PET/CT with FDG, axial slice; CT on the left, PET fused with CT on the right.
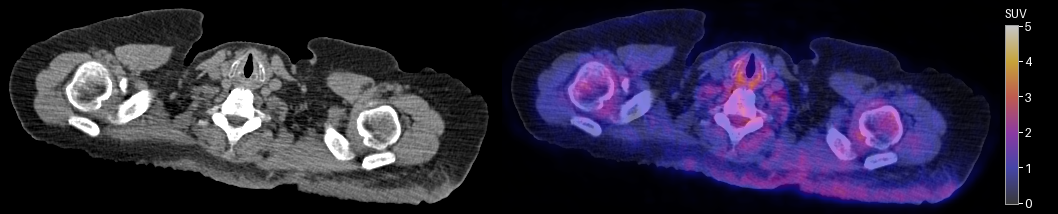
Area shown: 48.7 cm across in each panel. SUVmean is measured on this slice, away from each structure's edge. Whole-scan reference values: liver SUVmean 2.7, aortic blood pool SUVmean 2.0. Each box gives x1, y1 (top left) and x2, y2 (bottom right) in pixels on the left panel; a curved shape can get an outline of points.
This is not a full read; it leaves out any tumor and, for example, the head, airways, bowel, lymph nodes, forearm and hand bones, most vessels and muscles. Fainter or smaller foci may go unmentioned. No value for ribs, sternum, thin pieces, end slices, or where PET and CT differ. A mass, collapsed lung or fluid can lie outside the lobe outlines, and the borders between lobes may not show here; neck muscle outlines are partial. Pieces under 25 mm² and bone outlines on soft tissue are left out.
Level of the lower cervical spine.
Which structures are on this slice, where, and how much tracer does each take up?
Anatomy and uptake:
- Left thyroid lobe: x1=267 y1=70 x2=271 y2=78
- Right thyroid lobe: x1=222 y1=66 x2=227 y2=75
- Left deep back muscles (part): x1=237 y1=133 x2=265 y2=158; SUVmean 1.6
- Right deep back muscles (part): x1=198 y1=125 x2=225 y2=150; SUVmean 1.2
- Left clavicle: x1=324 y1=128 x2=353 y2=158; SUVmean 1.6
- Right clavicle: x1=108 y1=92 x2=152 y2=121; SUVmean 0.9
- Left humerus: x1=357 y1=105 x2=400 y2=150; SUVmean 1.6
- Right humerus: x1=67 y1=62 x2=111 y2=111; SUVmean 1.6
- Left scapula: x1=363 y1=150 x2=393 y2=169; SUVmean 1.2
- Right scapula: x1=70 y1=116 x2=98 y2=135 and x1=120 y1=79 x2=126 y2=92; SUVmean 1.0
- Cervical vertebra: outline 237,91 248,94 251,105 270,119 263,119 256,128 243,133 231,145 225,129 212,119 208,109 221,105; SUVmean 1.9